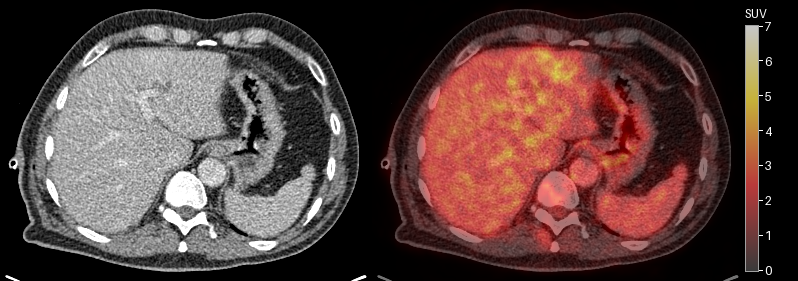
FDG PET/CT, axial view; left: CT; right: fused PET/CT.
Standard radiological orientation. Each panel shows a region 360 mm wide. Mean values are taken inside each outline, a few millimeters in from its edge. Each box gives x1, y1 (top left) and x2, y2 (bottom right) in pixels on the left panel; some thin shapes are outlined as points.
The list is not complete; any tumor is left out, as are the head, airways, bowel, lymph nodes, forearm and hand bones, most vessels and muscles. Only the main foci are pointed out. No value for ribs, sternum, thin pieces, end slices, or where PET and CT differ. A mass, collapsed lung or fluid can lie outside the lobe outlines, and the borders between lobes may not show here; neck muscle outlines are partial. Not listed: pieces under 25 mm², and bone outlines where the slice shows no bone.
Abdominal level.
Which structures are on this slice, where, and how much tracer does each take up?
Structures:
Liver: x1=52 y1=49 x2=229 y2=231; mean SUV 2.8 outside the focus
Spleen: x1=224 y1=166 x2=314 y2=236; mean SUV 2.4
Stomach with its contents: x1=223 y1=71 x2=285 y2=188; mean SUV 1.9
Aorta: x1=198 y1=158 x2=226 y2=187; mean SUV 2.4
IVC: x1=164 y1=152 x2=179 y2=168
Portal or splenic vein: x1=138 y1=88 x2=157 y2=117
Left paraspinal muscles: x1=189 y1=228 x2=243 y2=257; mean SUV 1.0
Right paraspinal muscles: x1=121 y1=225 x2=179 y2=253; mean SUV 1.2
Vertebrae (parts of three levels): x1=166 y1=172 x2=205 y2=208 and x1=166 y1=209 x2=177 y2=216 and outline 164,212 172,217 175,215 183,221 203,215 212,226 215,237 210,236 209,226 206,224 193,225 183,233 177,225 166,219 and x1=180 y1=241 x2=186 y2=251; mean SUV 1.8
Right ribs: x1=83 y1=48 x2=103 y2=65 and x1=56 y1=89 x2=66 y2=108 and x1=46 y1=137 x2=52 y2=159 and x1=47 y1=180 x2=58 y2=205 and x1=79 y1=228 x2=109 y2=242
Left ribs: x1=310 y1=63 x2=325 y2=85 and x1=330 y1=115 x2=339 y2=134 and x1=327 y1=158 x2=334 y2=179 and x1=303 y1=200 x2=320 y2=225 and x1=249 y1=241 x2=274 y2=248
Focal uptake in the liver, at x1=167 y1=52 x2=177 y2=60: SUV up to 4.9 here.